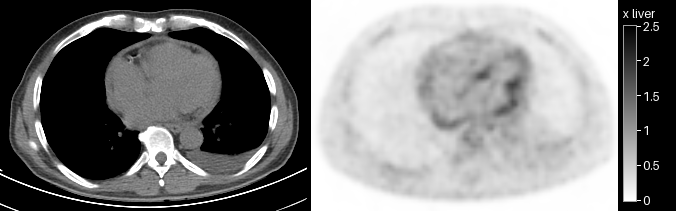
PET/CT with FDG, axial view; CT on the left, PET in inverted gray scale on the right.
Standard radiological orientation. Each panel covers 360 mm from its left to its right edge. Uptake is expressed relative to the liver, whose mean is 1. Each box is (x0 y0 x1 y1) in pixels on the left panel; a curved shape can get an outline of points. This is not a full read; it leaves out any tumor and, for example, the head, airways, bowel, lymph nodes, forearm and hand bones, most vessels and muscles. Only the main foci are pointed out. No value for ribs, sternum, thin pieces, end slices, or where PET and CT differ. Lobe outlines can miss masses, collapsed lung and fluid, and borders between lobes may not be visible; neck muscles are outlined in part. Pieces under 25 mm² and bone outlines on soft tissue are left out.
Thoracic level.
Structures:
Lower lobe of the left lung: (204 81 269 149) and (209 132 213 137); about 0.3 x liver
Lower lobe of the right lung: (42 100 139 174); about 0.3 x liver
Middle lobe of the right lung: (40 29 146 113); about 0.2 x liver
Upper lobe of the left lung: outline 195,29 216,32 239,46 258,65 263,80 225,98 226,83 220,61 203,45 174,35; about 0.3 x liver
Heart muscle: outline 200,53 207,53 215,59 220,85 216,98 208,108 190,111 186,107 202,100 209,90 209,64 205,60 198,60 179,77 169,78 163,75 189,57; about 1.2 x liver
Left atrium: (126 95 185 126); about 0.8 x liver
Right atrium: (105 56 145 109); about 0.8 x liver
Left ventricle: (158 61 210 106); about 1.0 x liver
Right ventricle: (142 42 192 76); about 0.8 x liver
Aorta: (180 126 202 148); about 0.8 x liver
Left paraspinal muscles: (165 169 201 190); about 0.4 x liver
Right paraspinal muscles: (124 170 157 191); about 0.4 x liver
Right scapula: (29 141 37 149)
Sternum: (137 19 161 31)
Vertebrae (parts of two levels): (145 127 173 165) and (152 166 169 176); about 0.9 x liver
Right ribs: (55 31 81 51) and (34 78 40 108) and (36 123 46 151) and (127 152 148 174) and outline 60,166 97,186 88,187 78,183 67,176 60,169
Left ribs: (221 29 247 49) and (264 70 275 94) and (269 108 276 130) and (235 147 265 175) and (174 150 204 174)